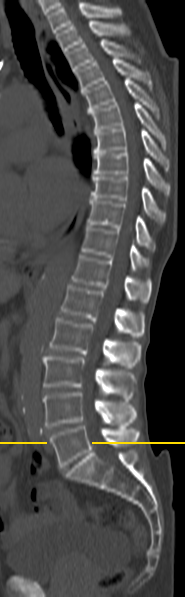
Sagittal CT along the spine; the yellow line, broken over the vertebra, marks the level of the next picture.
The line runs through the body of L5.
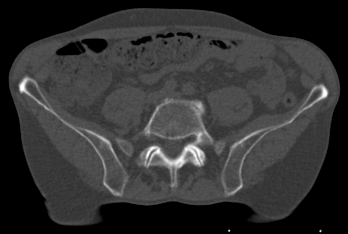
CT, axial slice, bone window.
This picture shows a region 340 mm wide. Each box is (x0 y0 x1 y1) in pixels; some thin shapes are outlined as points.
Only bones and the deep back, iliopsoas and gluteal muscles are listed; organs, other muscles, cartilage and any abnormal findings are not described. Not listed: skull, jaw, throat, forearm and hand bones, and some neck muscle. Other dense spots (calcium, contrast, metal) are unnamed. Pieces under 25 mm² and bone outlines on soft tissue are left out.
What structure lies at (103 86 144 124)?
Right psoas.
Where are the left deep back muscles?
At (181 170 217 198).
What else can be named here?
Right iliacus: outline 55,105 60,106 72,116 99,123 104,128 104,132 71,121 61,115
Right deep back muscles: (129 168 168 199)
L5 vertebra: (141 99 213 144) and outline 188,145 196,154 199,166 186,162 178,167 176,186 171,186 171,171 167,167 145,166 157,146 166,157 176,159
Right gluteus maximus: (84 179 97 187)
Sacrum: (115 137 133 156) and (215 140 225 153)
Left iliacus: outline 285,111 290,113 284,118 260,125 240,135 238,133 241,126 263,114
Left psoas: (209 88 250 121)
Left ilium: outline 318,83 324,83 327,96 290,124 266,133 255,142 242,160 242,187 233,195 225,196 221,171 232,143 252,131 288,119 308,98 312,86
Left gluteus medius: outline 312,106 317,108 313,121 285,155 259,175 249,176 246,162 255,148 272,133 291,125
Right ilium: outline 23,76 36,80 40,92 61,116 104,136 111,143 128,176 122,196 115,196 103,184 105,170 94,146 33,98 20,92 18,83
Right gluteus medius: outline 32,105 90,146 100,162 97,175 84,172 57,149 35,116